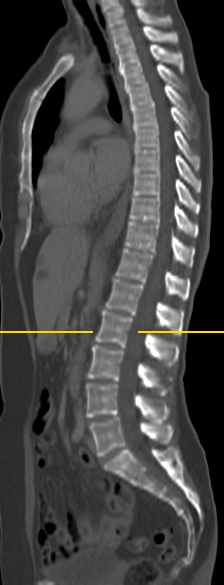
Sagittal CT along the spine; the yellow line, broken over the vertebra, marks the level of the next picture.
The line crosses the L2 vertebral body.
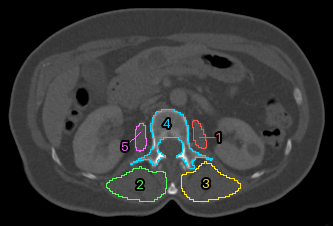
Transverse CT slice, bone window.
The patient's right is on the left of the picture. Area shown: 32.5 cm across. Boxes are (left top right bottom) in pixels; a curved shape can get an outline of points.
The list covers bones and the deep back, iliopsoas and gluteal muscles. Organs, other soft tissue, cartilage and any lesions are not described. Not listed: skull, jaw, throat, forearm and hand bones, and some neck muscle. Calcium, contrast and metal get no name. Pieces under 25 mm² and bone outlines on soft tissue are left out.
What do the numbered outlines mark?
1: left psoas
2: right deep back muscles
3: left deep back muscles
4: L2 vertebra
5: right psoas
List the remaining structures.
Part of L1: (169 183 177 193)
Left 10th rib: (293 89 300 102)
Left 11th rib: (286 138 291 153)
Left 12th rib: (252 171 263 177)
Right 11th rib: (52 148 60 164)
Right 12th rib: (82 172 95 177)